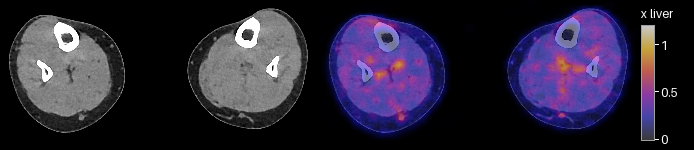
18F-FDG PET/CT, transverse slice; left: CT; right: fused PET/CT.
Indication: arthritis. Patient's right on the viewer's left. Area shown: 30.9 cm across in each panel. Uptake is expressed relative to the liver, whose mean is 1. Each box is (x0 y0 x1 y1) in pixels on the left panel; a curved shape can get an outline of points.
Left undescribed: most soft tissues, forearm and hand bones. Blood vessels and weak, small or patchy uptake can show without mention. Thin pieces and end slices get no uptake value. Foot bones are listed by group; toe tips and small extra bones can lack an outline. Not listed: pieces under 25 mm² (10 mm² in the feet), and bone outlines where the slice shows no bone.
Lower legs.
Structures:
Left fibula: (266 55 279 77)
Right fibula: (36 59 52 82)
Left tibia: (236 16 261 48); mean uptake 0.1 times the liver's
Right tibia: (53 21 78 51); mean uptake 0.1 times the liver's